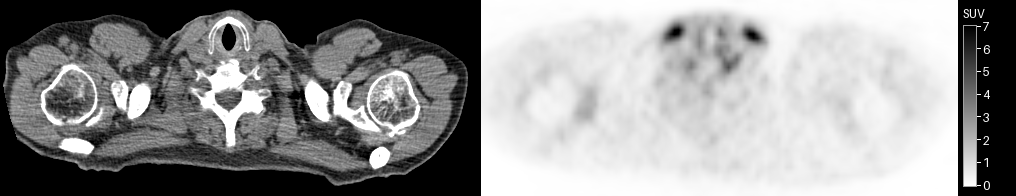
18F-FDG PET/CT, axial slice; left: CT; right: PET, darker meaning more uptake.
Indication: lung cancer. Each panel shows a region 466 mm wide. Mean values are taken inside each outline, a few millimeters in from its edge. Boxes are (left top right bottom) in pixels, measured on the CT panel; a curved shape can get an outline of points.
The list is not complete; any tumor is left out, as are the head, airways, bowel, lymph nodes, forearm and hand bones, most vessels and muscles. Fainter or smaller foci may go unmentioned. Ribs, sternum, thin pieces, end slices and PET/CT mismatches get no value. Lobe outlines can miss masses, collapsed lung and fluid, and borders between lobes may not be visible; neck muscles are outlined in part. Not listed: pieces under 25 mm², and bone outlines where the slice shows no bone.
Lower neck.
Anatomy and uptake:
- Left deep back muscles (part): (238 115 270 145); SUVmean 0.8
- Right deep back muscles (part): (184 109 220 140); SUVmean 1.1
- Left clavicle: (305 79 333 121); SUVmean 0.8
- Right clavicle: (123 84 150 118); SUVmean 0.7
- Left humerus: (366 71 419 135); SUVmean 0.5
- Right humerus: (41 65 97 124); SUVmean 0.6
- Left scapula: (331 83 382 131) and (370 146 390 167); SUVmean 0.8
- Right scapula: outline 122,82 129,94 125,111 116,111 86,125 99,107 106,111 116,107 113,87 and (60 138 92 153); SUVmean 0.8
- Cervical vertebrae (parts of two levels): (195 66 260 88) and outline 212,86 217,89 213,92 214,100 226,110 234,109 240,103 243,92 270,90 270,95 260,100 260,111 249,109 237,116 233,127 234,145 226,142 226,126 220,116 204,106 191,91 202,89 210,92 214,89; SUVmean 1.4
There is a focus of increased uptake in the lower neck, right of the midline, in front of the spine (peak above SUV 7, the top of the scale), at (182 22 204 43). There is a focus of increased uptake in the lower neck, far left of the midline (peak above SUV 7, the top of the scale), at (260 26 282 44). Focal uptake in the lower neck, left of the midline, next to the spine, at (234 45 258 73): peak SUV 4.9 in this picture. Focal uptake in the lower neck, near the midline, in front of the spine, at (236 27 245 39): peak SUV 4.1 in this picture. There is a focus of increased uptake in the lower neck, right of the midline, next to the spine (peak SUV 3.6 in this picture), at (205 60 213 70). A focus of increased uptake lies in the lower neck, right of the midline, in front of the spine, at (216 31 220 49); peak SUV 3.4 in this picture.